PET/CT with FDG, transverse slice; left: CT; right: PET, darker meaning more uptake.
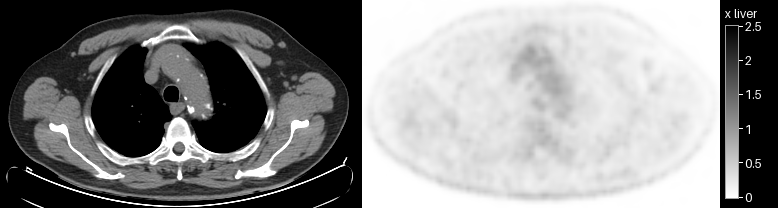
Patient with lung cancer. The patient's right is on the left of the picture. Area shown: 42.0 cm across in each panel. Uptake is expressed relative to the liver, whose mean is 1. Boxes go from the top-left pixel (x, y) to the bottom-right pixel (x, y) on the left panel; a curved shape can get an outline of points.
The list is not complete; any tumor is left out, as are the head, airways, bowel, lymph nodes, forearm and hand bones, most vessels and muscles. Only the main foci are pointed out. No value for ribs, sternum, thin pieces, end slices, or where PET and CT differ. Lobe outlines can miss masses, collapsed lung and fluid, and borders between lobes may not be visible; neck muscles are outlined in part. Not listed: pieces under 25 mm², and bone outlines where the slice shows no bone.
Chest.
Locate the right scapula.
Outline (50, 124) (64, 124) (69, 142) (77, 151) (105, 172) (113, 175) (121, 173) (123, 176) (115, 178) (98, 176) (96, 170) (71, 148) (67, 138) (61, 132) (52, 130).
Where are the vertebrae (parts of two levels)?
At (170, 118) to (186, 127) and outline (177, 125) (172, 129) (173, 132) (178, 136) (182, 135) (185, 132) (181, 125) (186, 127) (190, 135) (189, 146) (207, 159) (202, 161) (190, 157) (178, 161) (167, 158) (151, 164) (151, 160) (166, 149) (168, 130) and (177, 171) to (181, 179).
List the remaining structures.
Right deep back muscles: (150, 160) to (175, 177); mean uptake 0.3 times the liver's
Sternum: (153, 25) to (197, 43)
Right ribs: (91, 58) to (112, 94) and (86, 118) to (94, 135) and outline (163, 138) (165, 147) (157, 155) (149, 160) (123, 165) (108, 158) (99, 148) (101, 144) (117, 155) (134, 159) (153, 152) (160, 146)
Aorta: (164, 53) to (209, 113); mean uptake 0.8 times the liver's
Left ribs: outline (234, 45) (238, 46) (251, 63) (268, 94) (263, 91) and (264, 111) to (272, 128) and outline (193, 137) (201, 147) (222, 155) (241, 151) (256, 140) (258, 144) (251, 153) (236, 160) (212, 158) (192, 146)
Left upper lobe: (186, 42) to (265, 151); mean uptake 0.2 times the liver's
Right upper lobe: (92, 46) to (170, 157); mean uptake 0.3 times the liver's
Left deep back muscles: (183, 160) to (207, 175); mean uptake 0.2 times the liver's
Left scapula: outline (294, 120) (307, 120) (308, 124) (297, 128) (288, 144) (273, 158) (271, 168) (274, 173) (267, 176) (236, 177) (238, 170) (251, 170) (266, 163) (289, 139) (291, 123)